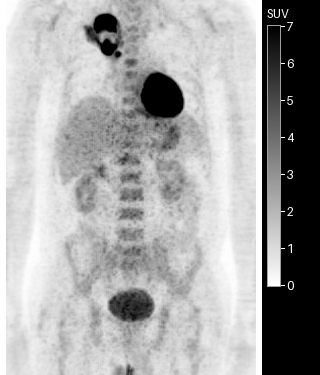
FDG PET of the trunk, maximum intensity projection, anterior view, from the shoulders to the upper thighs; darker means more uptake.
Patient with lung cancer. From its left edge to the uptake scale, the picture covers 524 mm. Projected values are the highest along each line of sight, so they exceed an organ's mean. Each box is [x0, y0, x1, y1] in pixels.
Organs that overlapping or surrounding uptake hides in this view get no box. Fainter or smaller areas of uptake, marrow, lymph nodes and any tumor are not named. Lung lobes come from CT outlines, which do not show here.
[{"structure": "heart", "location": "[113, 67, 185, 128]", "uptake": "peak above SUV 7, the top of the scale"}, {"structure": "liver", "location": "[54, 95, 171, 186]", "uptake": "projected value about SUV 2.6"}, {"structure": "left kidney", "location": "[151, 154, 192, 209]", "uptake": "peak SUV 4.5 in this picture"}, {"structure": "right kidney", "location": "[70, 159, 111, 222]", "uptake": "peak SUV 5.4 in this picture"}, {"structure": "urinary bladder", "location": "[107, 287, 155, 327]", "uptake": "peak SUV 6.7 in this picture"}]
Increased uptake in the chest, right of the midline covers [82, 11, 125, 64] (peak above SUV 7, the top of the scale). A focus of increased uptake lies in the region below the hip bones, near the midline, at [125, 365, 130, 374]; peak SUV 6.0 in this picture. There is a focus of increased uptake in the region below the hip bones, near the midline (peak SUV 5.5 in this picture), at [130, 368, 133, 374]. A focus of increased uptake lies in the chest, near the midline, at [125, 65, 130, 69]; peak SUV 4.0 in this picture.